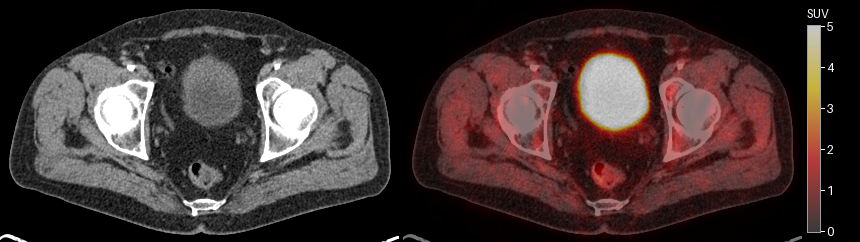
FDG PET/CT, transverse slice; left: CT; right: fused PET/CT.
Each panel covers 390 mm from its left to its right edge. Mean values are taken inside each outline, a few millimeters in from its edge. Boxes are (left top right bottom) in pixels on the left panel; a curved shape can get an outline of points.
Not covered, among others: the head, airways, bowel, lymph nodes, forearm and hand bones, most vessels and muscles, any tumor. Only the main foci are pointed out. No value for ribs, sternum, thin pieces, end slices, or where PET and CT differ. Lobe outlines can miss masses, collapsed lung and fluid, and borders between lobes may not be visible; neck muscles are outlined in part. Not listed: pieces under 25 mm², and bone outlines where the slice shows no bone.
Pelvis.
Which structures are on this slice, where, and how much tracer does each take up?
| Structure | Location | Uptake |
|---|---|---|
| urinary bladder | (183 57 241 125) | peak over SUV 5, where the scale ends |
| left external iliac or femoral artery | (273 58 283 68) | - |
| right external iliac or femoral artery | (125 61 133 70) | - |
| left external iliac or femoral vein | (261 63 272 76) | - |
| right external iliac or femoral vein | (136 64 147 76) | - |
| left gluteus maximus | (231 154 374 211) | SUVmean about 0.7 |
| right gluteus maximus | outline 48,154 104,164 137,175 172,195 177,200 177,210 168,213 109,188 48,176 41,168 42,160 | SUVmean about 0.7 |
| left gluteus medius | (345 104 360 128) and (330 141 357 156) | - |
| right gluteus medius | (36 94 78 156) | SUVmean about 1.0 |
| left gluteus minimus | (310 86 341 145) | SUVmean about 1.1 |
| right gluteus minimus | (70 91 107 147) | SUVmean about 0.9 |
| left iliopsoas | (278 57 326 82) | SUVmean about 0.8 |
| right iliopsoas | (82 57 129 83) | SUVmean about 0.9 |
| left hip bone around the acetabulum | (256 77 309 160) | SUVmean about 1.0 |
| right ilium and acetabulum | (96 80 153 159) | SUVmean about 0.7 |
| sacrum | (188 198 221 214) | - |
| left femur | (273 88 317 130) | SUVmean about 0.5 |
| right femur | (104 98 128 123) | - |